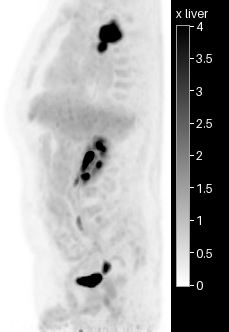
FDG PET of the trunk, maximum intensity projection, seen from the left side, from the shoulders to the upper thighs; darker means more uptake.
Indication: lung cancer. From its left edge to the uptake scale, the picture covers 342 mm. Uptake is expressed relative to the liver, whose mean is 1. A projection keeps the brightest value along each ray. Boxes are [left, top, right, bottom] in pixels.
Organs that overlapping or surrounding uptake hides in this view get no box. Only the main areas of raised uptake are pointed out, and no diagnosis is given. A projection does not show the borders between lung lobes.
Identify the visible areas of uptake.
Visible uptake, head to foot:
- Liver: [26, 89, 133, 160]; projected value about 1.1 x the liver's mean
- Urinary bladder: [71, 271, 104, 290]; peak over 4 x liver, where the scale ends
- Kidney region: [73, 131, 112, 190]; peak over 4 x liver, where the scale ends
An area of increased uptake lies at the level of the chest, covering [94, 17, 123, 55]; peak over 4 x liver, where the scale ends.
Further increased uptake at [102, 261, 111, 274] and [73, 174, 79, 185] (brightest of these: peak over 4 x liver, where the scale ends) lies outside the named organs, though on this projection it may overlap them.